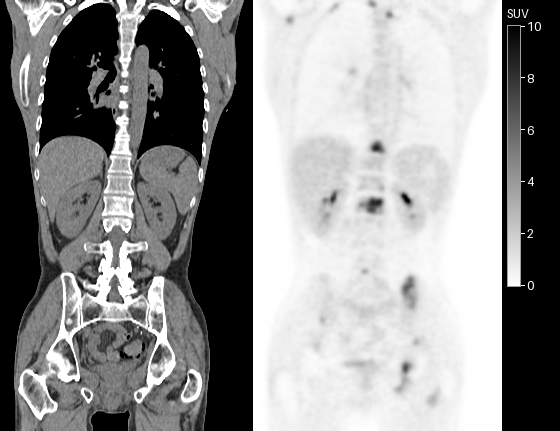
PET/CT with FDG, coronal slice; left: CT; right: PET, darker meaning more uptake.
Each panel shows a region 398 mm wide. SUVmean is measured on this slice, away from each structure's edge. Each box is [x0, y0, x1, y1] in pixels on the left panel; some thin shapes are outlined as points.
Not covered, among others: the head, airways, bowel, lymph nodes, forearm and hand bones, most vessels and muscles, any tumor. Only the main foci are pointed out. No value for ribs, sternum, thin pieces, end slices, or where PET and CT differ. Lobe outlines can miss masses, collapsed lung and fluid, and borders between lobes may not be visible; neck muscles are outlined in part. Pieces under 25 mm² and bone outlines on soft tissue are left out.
The plane lies in the middle of the trunk.
Right adrenal gland at [98, 169, 102, 177]. Urinary bladder, [92, 360, 120, 368], peak SUV 3.1 in this picture. Left kidney [137, 182, 175, 239]: SUVmean about 1.7, similar to the liver. Right kidney [56, 180, 100, 237]: SUVmean about 1.9, similar to the liver. Liver, [39, 137, 103, 220], SUVmean about 1.8. Left lower lobe, [137, 86, 203, 162], SUVmean about 0.5, well below the liver. Right lower lobe, [40, 97, 114, 155], SUVmean about 0.5, well below the liver. Right middle lobe [43, 75, 89, 102]: SUVmean about 0.5, well below the liver. The left upper lobe is at [135, 9, 202, 98], SUVmean about 0.5, well below the liver. Right upper lobe, [46, 4, 117, 80], SUVmean about 0.5, well below the liver. Spleen [139, 157, 197, 213]: SUVmean about 1.5, below the liver. Stomach, [142, 146, 183, 168], SUVmean about 1.5, below the liver. Left atrium at [109, 99, 114, 102]. Aorta, [130, 47, 148, 147], SUVmean about 1.1, below the liver. Pulmonary artery: [151, 73, 162, 93]. Left deep back muscles: [139, 270, 144, 273]. The left gluteus maximus is at [192, 328, 202, 355]. Left gluteus medius [164, 281, 200, 366]: SUVmean about 0.7. Right gluteus medius [17, 277, 61, 370]: SUVmean about 0.6. The left gluteus minimus is at [171, 341, 179, 351]. Right gluteus minimus: outline 56,326 57,331 54,340 47,350 44,359 33,368 29,368 37,359 43,345 48,342. Left psoas, [135, 201, 145, 235], SUVmean about 0.7. The right psoas is at [85, 202, 100, 241], SUVmean about 1.1. The left ilium, acetabulum and ischium are at outline 156,275 163,277 161,299 163,300 165,338 173,352 174,364 169,374 160,383 150,388 142,402 137,402 134,398 134,390 148,385 146,383 148,362 157,342 157,335 148,329 148,313 150,312 148,289 153,277, SUVmean about 1.2 outside the foci. Right ilium and acetabulum, [47, 272, 80, 381], SUVmean about 1.0. Right inferior pubic (ischiopubic) ramus and ischium [80, 388, 91, 402]: SUVmean about 0.5. The sacrum is at [79, 292, 149, 327], SUVmean about 1.4. Left clavicle: [170, 0, 179, 5]. Right clavicle at [63, 0, 74, 5]. Left femur, [181, 369, 201, 404], SUVmean about 0.5. Right femur [18, 360, 62, 419]: SUVmean about 0.4. Left humerus, [205, 0, 232, 12], SUVmean about 0.2. Right humerus [15, 0, 44, 14]: SUVmean about 0.2. The left scapula is at [185, 0, 221, 21], SUVmean about 0.7. Right scapula [27, 2, 63, 35] and [20, 54, 29, 104]: SUVmean about 1.3. The vertebrae (parts of 18 levels) are at [141, 0, 145, 1] and [117, 0, 144, 16] and [118, 17, 137, 31] and [120, 32, 134, 46] and [120, 45, 133, 59] and [120, 60, 129, 72] and [121, 73, 126, 76] and [120, 86, 126, 87] and [120, 90, 126, 93] and [120, 101, 125, 104] and [117, 105, 127, 121] and [115, 122, 128, 136] and [112, 139, 131, 155] and [108, 156, 131, 173] and [104, 174, 133, 194] and [101, 197, 131, 216] and [103, 217, 130, 231] and [84, 240, 111, 265] and outline 125,240 130,244 145,242 147,248 139,248 138,250 127,252 124,267 121,269 120,255 118,253 and [98, 259, 131, 288] and outline 99,275 100,282 103,286 105,287 106,285 109,287 106,293 103,293 100,289 89,289 84,286 84,281 86,281 89,285 95,285 and [118, 279, 135, 295], SUVmean about 1.6 outside the foci. Right ribs at outline 85,0 110,1 108,3 102,3 101,1 98,1 97,3 93,3 92,5 90,5 89,3 87,6 84,6 79,10 78,7 and [63, 15, 71, 25] and [50, 36, 56, 46] and [43, 56, 48, 66] and [40, 75, 45, 85] and [38, 94, 42, 104] and [36, 116, 40, 130] and [35, 142, 38, 156] and [34, 169, 38, 179] and [41, 197, 45, 205]. Left ribs at outline 150,4 171,6 171,8 177,13 179,17 178,20 159,8 151,8 148,6 and [139, 15, 142, 21] and [184, 26, 192, 35] and [197, 49, 202, 57] and [200, 66, 204, 76] and [203, 82, 206, 93] and [203, 99, 208, 111] and [203, 118, 206, 132] and [201, 142, 204, 156] and [198, 169, 202, 181] and [190, 197, 194, 205].
Increased uptake in or close to the left kidney lies at [147, 193, 158, 205]; peak over SUV 10, where the scale ends. On PET there is increased uptake at [70, 191, 83, 203], in or next to the right kidney (peak SUV 8.3 in this picture).
There is a focus of increased uptake in the spine (peak SUV 8.8 in this picture), at [118, 141, 130, 153]. A focus of increased uptake lies in the spine, at [106, 197, 129, 213]; peak SUV 8.6 in this picture. Focal uptake in the left hip bone around the acetabulum, at [149, 364, 156, 372]: peak SUV 7.0 in this picture. A focus of increased uptake lies in the left ilium, at [149, 277, 160, 304]; peak SUV 6.4 in this picture.